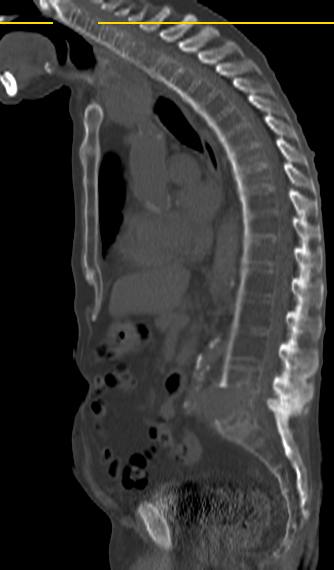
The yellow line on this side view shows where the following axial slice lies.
The slice is at C3.
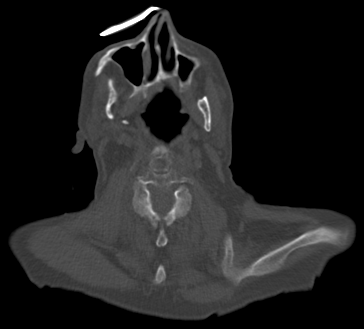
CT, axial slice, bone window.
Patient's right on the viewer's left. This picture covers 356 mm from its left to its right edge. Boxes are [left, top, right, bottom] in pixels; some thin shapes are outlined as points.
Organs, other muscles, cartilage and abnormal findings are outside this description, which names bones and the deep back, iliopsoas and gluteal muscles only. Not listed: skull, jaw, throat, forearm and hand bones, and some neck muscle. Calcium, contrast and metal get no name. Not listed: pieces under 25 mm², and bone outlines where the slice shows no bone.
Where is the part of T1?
At [155, 266, 165, 282].
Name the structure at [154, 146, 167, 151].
Part of C2.
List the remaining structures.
Left deep back muscles (part): [169, 221, 197, 282]
Part of C5: [134, 181, 150, 200] and [174, 186, 190, 199]
C3 vertebra: [149, 151, 171, 171]
Part of C7: [157, 229, 167, 247]
Part of C6: [132, 197, 191, 227]
Right deep back muscles (part): [125, 220, 151, 268]
Part of C4: [137, 167, 188, 185]
Left scapula: outline 320,227 336,230 339,239 298,248 276,268 247,274 237,281 226,273 224,264 228,242 232,248 232,268 244,270 256,259